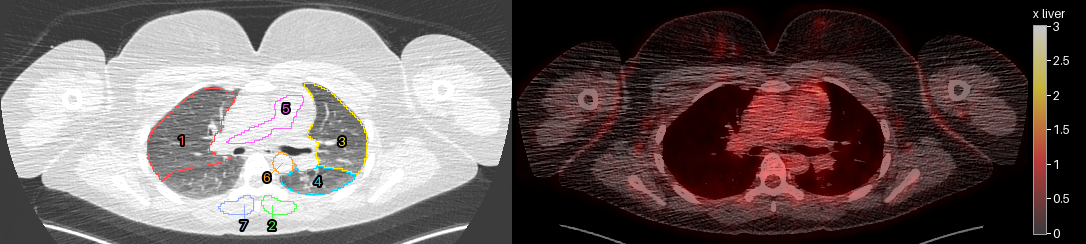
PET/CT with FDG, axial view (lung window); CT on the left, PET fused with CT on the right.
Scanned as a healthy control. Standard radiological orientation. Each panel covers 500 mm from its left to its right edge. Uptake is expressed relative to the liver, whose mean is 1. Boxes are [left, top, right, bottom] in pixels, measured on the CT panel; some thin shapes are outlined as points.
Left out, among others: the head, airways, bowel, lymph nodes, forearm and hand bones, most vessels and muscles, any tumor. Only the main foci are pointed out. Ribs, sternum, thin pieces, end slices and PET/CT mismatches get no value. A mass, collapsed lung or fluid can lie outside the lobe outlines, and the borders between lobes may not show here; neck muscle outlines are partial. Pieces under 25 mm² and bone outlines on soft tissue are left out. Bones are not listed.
The slice passes through the chest.
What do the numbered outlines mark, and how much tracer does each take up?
1: right upper lobe, mean uptake 0.3 times the liver's
2: left deep back muscles, mean uptake 0.4 times the liver's
3: left upper lobe, mean uptake 0.3 times the liver's
4: left lower lobe, mean uptake 0.4 times the liver's
5: pulmonary artery, mean uptake 0.8 times the liver's
6: aorta, mean uptake 0.8 times the liver's
7: right deep back muscles, mean uptake 0.4 times the liver's
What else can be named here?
Right lower lobe: [163, 157, 243, 199]; mean uptake 0.4 times the liver's